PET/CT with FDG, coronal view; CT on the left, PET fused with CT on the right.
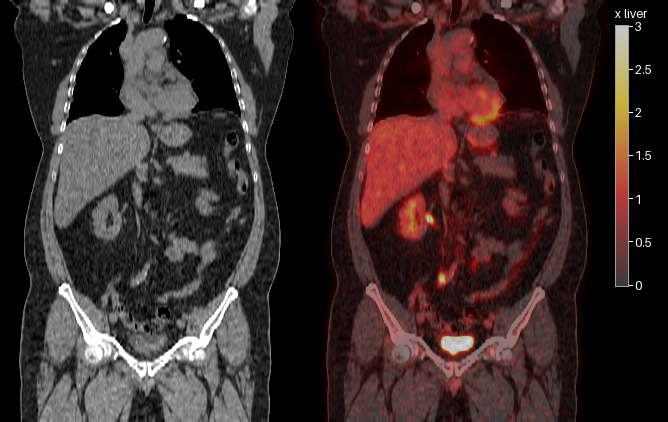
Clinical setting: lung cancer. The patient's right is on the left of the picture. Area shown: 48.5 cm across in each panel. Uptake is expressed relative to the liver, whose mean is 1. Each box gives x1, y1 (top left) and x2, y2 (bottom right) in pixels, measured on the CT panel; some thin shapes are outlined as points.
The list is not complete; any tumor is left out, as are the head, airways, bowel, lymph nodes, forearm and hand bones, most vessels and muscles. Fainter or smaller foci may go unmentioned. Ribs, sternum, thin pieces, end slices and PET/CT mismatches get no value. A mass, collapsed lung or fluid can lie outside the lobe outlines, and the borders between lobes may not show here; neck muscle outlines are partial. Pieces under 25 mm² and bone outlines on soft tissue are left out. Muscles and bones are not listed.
The plane lies in the middle of the trunk.
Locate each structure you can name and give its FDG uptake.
Bladder, x1=129 y1=334 x2=167 y2=352, peak above the display maximum of 3 x liver. Left kidney: x1=195 y1=188 x2=219 y2=215. The right kidney is at x1=92 y1=194 x2=121 y2=240, about 1.2 x liver. The liver is at x1=53 y1=116 x2=149 y2=227, here 1.0 times the whole liver's mean. Lower lobe of the left lung, x1=192 y1=91 x2=239 y2=115, about 0.2 x liver. Lower lobe of the right lung at x1=67 y1=103 x2=122 y2=121. Middle lobe of the right lung x1=70 y1=75 x2=122 y2=108: about 0.2 x liver. The upper lobe of the left lung is at x1=165 y1=16 x2=233 y2=99, about 0.2 x liver. The upper lobe of the right lung is at x1=76 y1=22 x2=126 y2=83, about 0.2 x liver. Pancreas x1=172 y1=153 x2=206 y2=174: about 0.4 x liver. The stomach with its contents is at x1=157 y1=122 x2=191 y2=146, about 0.7 x liver; in or next to it: up to 2.0 x liver. The left lobe of the thyroid is at x1=156 y1=0 x2=160 y2=8. Right lobe of the thyroid at x1=137 y1=0 x2=142 y2=8. Heart muscle outline 176,81 186,81 187,84 190,84 195,97 193,108 183,118 162,118 159,109 161,109 162,113 181,113 182,109 187,105 187,94 183,90 169,90 169,84 175,84: about 0.6 x liver. Left atrium: x1=154 y1=91 x2=166 y2=108. The right atrium is at x1=121 y1=84 x2=150 y2=115, about 0.8 x liver. Left ventricle, x1=160 y1=91 x2=187 y2=112, about 1.0 x liver. The aorta is at x1=130 y1=31 x2=165 y2=71, about 0.6 x liver. Left iliac artery: x1=182 y1=313 x2=186 y2=318. Right iliac artery: outline 146,263 149,263 149,265 147,271 145,272 145,277 143,277 142,280 139,280 138,283 133,283 132,287 131,281 133,280 133,278 136,278 137,275 140,274 140,272 143,271 and x1=102 y1=291 x2=109 y2=305. Left external iliac vein: x1=176 y1=319 x2=184 y2=327. Right iliac vein at x1=109 y1=313 x2=116 y2=324. The IVC is at x1=132 y1=178 x2=142 y2=208 and x1=126 y1=113 x2=143 y2=124, about 0.7 x liver. Portal or splenic vein at x1=166 y1=156 x2=173 y2=165. Pulmonary artery, x1=145 y1=53 x2=164 y2=71, about 0.7 x liver.
On PET there is increased uptake at x1=120 y1=216 x2=125 y2=221, in or next to the right kidney (peak above the display maximum of 3 x liver).
Focal uptake at the edge of the right iliac artery, at x1=132 y1=275 x2=137 y2=280: peak above the display maximum of 3 x liver.